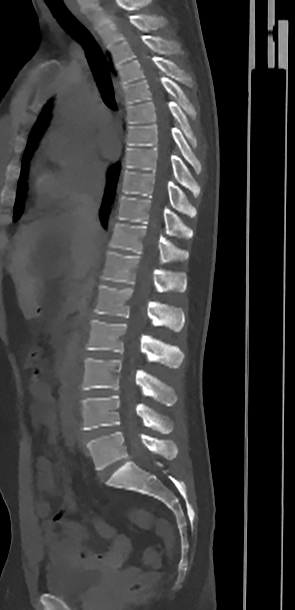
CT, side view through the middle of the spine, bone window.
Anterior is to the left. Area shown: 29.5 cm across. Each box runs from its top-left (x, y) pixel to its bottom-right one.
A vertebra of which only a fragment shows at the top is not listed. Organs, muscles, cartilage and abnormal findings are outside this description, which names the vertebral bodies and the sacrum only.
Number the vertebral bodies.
T1 at (89, 5) to (107, 24). T2 at (101, 22) to (120, 41). The T3 vertebra is at (111, 41) to (133, 61). The T4 vertebra is at (119, 58) to (142, 81). T5: (123, 80) to (149, 101). The T6 vertebra is at (128, 101) to (155, 121). T7: (128, 124) to (157, 143). T8 at (126, 148) to (157, 167). T9: (123, 172) to (153, 193). The T10 vertebra is at (119, 196) to (149, 219). The T11 vertebra is at (111, 222) to (145, 249). The T12 vertebra is at (104, 250) to (138, 281). The L1 vertebra is at (97, 286) to (130, 315). The L2 vertebra is at (89, 320) to (125, 349). The L3 vertebra is at (84, 358) to (121, 387). L4: (83, 394) to (119, 427). L5 at (89, 431) to (125, 467). Sacrum and coccyx: (105, 458) to (194, 585).